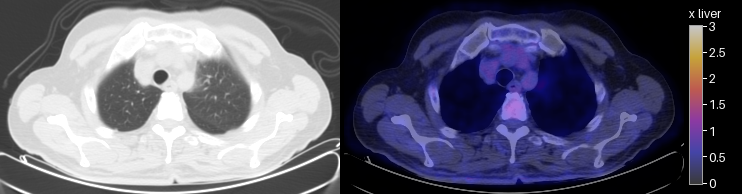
FDG PET/CT, axial view (lung window); CT on the left, PET fused with CT on the right.
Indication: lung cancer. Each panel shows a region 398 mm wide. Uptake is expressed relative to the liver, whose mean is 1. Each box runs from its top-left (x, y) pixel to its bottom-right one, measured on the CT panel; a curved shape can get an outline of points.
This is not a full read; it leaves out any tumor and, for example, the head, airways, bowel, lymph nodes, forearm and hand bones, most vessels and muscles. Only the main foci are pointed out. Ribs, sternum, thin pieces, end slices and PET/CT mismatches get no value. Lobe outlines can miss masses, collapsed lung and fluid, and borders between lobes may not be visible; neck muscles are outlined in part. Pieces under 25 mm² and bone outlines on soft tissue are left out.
Thoracic level.
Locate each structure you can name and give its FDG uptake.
Lower lobe of the left lung at (189, 115) to (227, 135). Upper lobe of the left lung, (183, 49) to (251, 129), about 0.3 x liver. Upper lobe of the right lung, (96, 57) to (163, 131), about 0.2 x liver. The left paraspinal muscles are at (173, 138) to (197, 158), about 0.4 x liver. The right paraspinal muscles are at (138, 135) to (164, 158), about 0.4 x liver. Left clavicle: (182, 45) to (192, 51). Right clavicle: (145, 44) to (152, 48). Left scapula at outline (279, 112) (292, 117) (290, 120) (282, 121) (274, 135) (260, 145) (257, 150) (256, 166) (251, 165) (253, 151) (248, 146) (233, 147) (220, 156) (228, 147) (237, 144) (249, 146) (269, 136) (275, 128) (276, 115). The right scapula is at outline (57, 114) (64, 115) (75, 134) (95, 137) (106, 144) (96, 140) (82, 144) (81, 149) (88, 165) (81, 164) (80, 151) (65, 130) (59, 124) (48, 121) (50, 116). Sternum at (143, 23) to (195, 43). The vertebrae (parts of two levels) are at (157, 94) to (181, 120) and outline (154, 126) (161, 128) (165, 133) (177, 132) (183, 129) (183, 132) (171, 142) (169, 161) (166, 161) (168, 155) (166, 142) (162, 136) (153, 130) and (174, 127) to (182, 131) and (187, 137) to (197, 144), about 0.9 x liver. Right ribs at (107, 46) to (132, 69) and (86, 90) to (95, 112) and (98, 128) to (112, 137). Left ribs at (208, 40) to (220, 55) and (251, 81) to (260, 101) and (243, 115) to (257, 131) and (198, 134) to (218, 144).